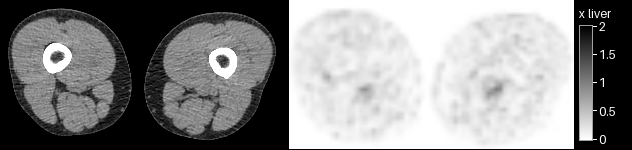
FDG PET/CT, axial view; left: CT; right: PET, darker meaning more uptake.
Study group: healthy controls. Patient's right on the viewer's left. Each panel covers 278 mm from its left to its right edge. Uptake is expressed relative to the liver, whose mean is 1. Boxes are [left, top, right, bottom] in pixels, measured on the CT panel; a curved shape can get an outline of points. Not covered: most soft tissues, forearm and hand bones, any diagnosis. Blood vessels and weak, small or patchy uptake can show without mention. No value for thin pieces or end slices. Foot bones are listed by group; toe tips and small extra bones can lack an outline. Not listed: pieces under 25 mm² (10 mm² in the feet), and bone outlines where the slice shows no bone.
The slice passes through the thighs.
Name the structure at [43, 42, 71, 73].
Right femur, about 0.2 x liver.
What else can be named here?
Left femur: [209, 47, 237, 78]; about 0.2 x liver